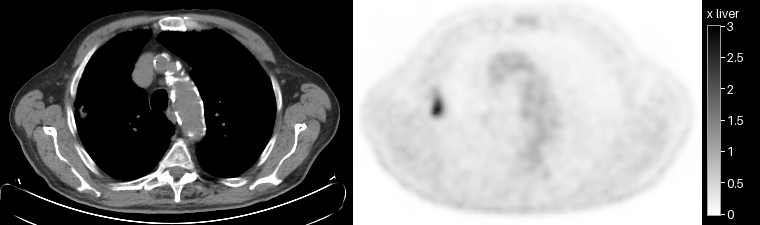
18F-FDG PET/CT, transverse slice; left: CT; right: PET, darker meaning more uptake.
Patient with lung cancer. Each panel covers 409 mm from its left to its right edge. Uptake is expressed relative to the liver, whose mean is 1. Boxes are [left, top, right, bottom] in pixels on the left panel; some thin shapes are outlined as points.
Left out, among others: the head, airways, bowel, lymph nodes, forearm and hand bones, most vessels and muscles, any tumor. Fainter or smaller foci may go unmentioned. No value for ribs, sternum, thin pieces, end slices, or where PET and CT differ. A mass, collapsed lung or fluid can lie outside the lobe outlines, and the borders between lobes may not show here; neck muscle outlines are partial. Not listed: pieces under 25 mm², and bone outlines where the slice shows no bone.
The slice passes through the chest.
The left lower lobe is at [196, 149, 254, 177], mean uptake 0.3 times the liver's. Left upper lobe, [158, 30, 275, 159], mean uptake 0.2 times the liver's. Right upper lobe [75, 30, 172, 179]: mean uptake 0.3 times the liver's. Aorta [175, 82, 202, 139] and [157, 55, 174, 70]: mean uptake 0.7 times the liver's. Left deep back muscles [183, 183, 209, 199]: mean uptake 0.4 times the liver's. Right deep back muscles [146, 185, 172, 199]: mean uptake 0.4 times the liver's. Left scapula at outline 300,123 303,123 305,128 298,133 292,153 281,162 276,171 280,181 276,184 268,181 260,182 251,188 250,186 255,181 270,175 292,149 295,142 295,126. The right scapula is at outline 44,127 55,129 59,153 70,162 86,182 99,192 98,194 92,189 79,189 79,178 59,157 54,139 44,131. Sternum at [159, 17, 186, 30]. Vertebrae (parts of two levels) [164, 141, 191, 168] and [144, 172, 171, 189] and [181, 174, 191, 180] and [168, 175, 195, 201]: mean uptake 0.8 times the liver's. Right ribs: outline 92,49 92,52 82,68 75,94 72,96 71,85 74,77 85,57 and [68, 110, 75, 133] and [79, 149, 96, 173] and outline 161,164 163,169 160,173 141,187 137,189 118,189 123,186 121,185 122,183 135,181 154,173. The left ribs are at [271, 76, 281, 109] and [258, 138, 274, 164] and [222, 178, 244, 186].
Focal uptake in the right lung field, in or next to the right upper lobe, at [79, 98, 89, 115]: peak uptake 2.7 times the liver's mean.